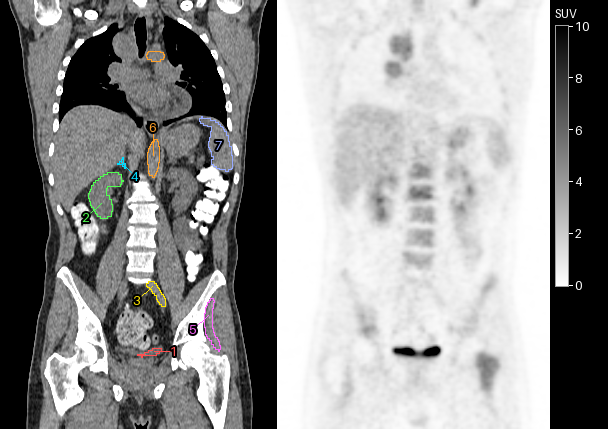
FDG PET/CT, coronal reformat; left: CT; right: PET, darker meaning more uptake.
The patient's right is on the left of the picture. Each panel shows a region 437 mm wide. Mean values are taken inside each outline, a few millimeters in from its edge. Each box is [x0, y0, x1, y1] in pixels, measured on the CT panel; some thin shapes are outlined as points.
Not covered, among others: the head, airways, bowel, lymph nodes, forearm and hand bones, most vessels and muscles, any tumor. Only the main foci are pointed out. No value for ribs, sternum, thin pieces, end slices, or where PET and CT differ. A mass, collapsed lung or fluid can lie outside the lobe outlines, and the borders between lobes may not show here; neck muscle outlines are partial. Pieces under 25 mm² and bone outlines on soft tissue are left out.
The plane lies in the middle of the trunk.
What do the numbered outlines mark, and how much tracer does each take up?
1: urinary bladder, peak above SUV 10, the top of the scale
2: right kidney, SUVmean 3.7
3: left iliac vein, SUVmean 1.4
4: right adrenal gland
5: left gluteus minimus, SUVmean 0.9
6: aorta, SUVmean 1.7
7: spleen, SUVmean 2.0
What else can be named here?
Left adrenal gland: [168, 159, 173, 162]
Left kidney: [166, 167, 198, 211]; SUVmean 2.5
Liver: [52, 105, 129, 211] and [130, 131, 142, 151]; SUVmean 2.2
Left lower lobe: [163, 94, 226, 126]; SUVmean 0.6
Right lower lobe: [58, 88, 141, 126]; SUVmean 0.8
Right middle lobe: [63, 77, 117, 93]; SUVmean 0.6
Left upper lobe: [163, 17, 223, 98]; SUVmean 0.5
Right upper lobe: [65, 24, 120, 78]; SUVmean 0.6
Stomach: [162, 124, 199, 156]; SUVmean 2.4; in or next to it: peak SUV 4.2 in this picture
Myocardium: [173, 94, 188, 111]
Left atrium: [129, 81, 167, 108]; SUVmean 1.5
Right iliac vein: [117, 279, 126, 297]; SUVmean 1.2
Inferior vena cava: [124, 118, 137, 143] and [136, 109, 139, 113]
Pulmonary artery: [124, 69, 146, 78] and [155, 64, 170, 74]; SUVmean 1.4
Left gluteus medius: [213, 287, 231, 349]; SUVmean 0.8
Right gluteus medius: [44, 279, 68, 355]; SUVmean 0.7
Right gluteus minimus: outline 69,296 72,296 78,309 78,325 76,326 74,340 69,346 57,353 56,350 62,346 65,340 70,321; SUVmean 0.8
Left iliopsoas: outline 161,208 167,221 167,228 170,230 170,237 179,260 179,267 182,270 182,297 184,298 187,295 201,277 209,275 209,280 198,299 190,310 179,319 175,319 172,316 171,307 158,278 157,230 160,226 158,215; SUVmean 0.7
Right iliopsoas: outline 122,208 127,216 125,221 126,239 123,247 125,259 121,268 121,276 111,299 104,305 101,316 96,316 83,299 72,274 74,272 78,275 88,287 93,290 97,289 96,275 98,268 107,245 112,241 113,232; SUVmean 0.7
Left ilium and acetabulum: outline 214,270 218,270 223,275 224,284 214,288 204,307 201,331 205,340 203,344 187,344 182,349 180,347 176,357 180,362 186,363 184,365 185,368 178,366 172,370 172,347 180,320 186,316 199,299; SUVmean 1.6
Left inferior pubic (ischiopubic) ramus: [154, 384, 164, 398]; SUVmean 1.1
Right ilium and acetabulum: outline 62,266 67,268 79,295 87,303 100,324 104,351 106,352 106,374 101,370 95,372 91,368 91,365 99,357 97,352 95,353 92,347 79,346 76,342 77,332 79,331 79,307 70,288 63,282 62,277 57,274; SUVmean 1.9
Right inferior pubic (ischiopubic) ramus and ischium: [112, 386, 121, 400]
Left clavicle: [180, 0, 191, 10]; SUVmean 0.7
Right clavicle: [85, 9, 96, 20]; SUVmean 0.8
Left femur: [180, 341, 229, 428]; SUVmean 1.0 outside the focus
Right femur: [44, 341, 96, 415]; SUVmean 1.0
Left humerus: [216, 0, 242, 12]; SUVmean 0.6
Right humerus: [34, 0, 60, 25]; SUVmean 0.7
Left scapula: [197, 0, 204, 6]
Right scapula: [74, 9, 80, 16]
Vertebrae (parts of 7 levels): [133, 0, 146, 6] and [138, 174, 142, 177] and [126, 182, 153, 201] and [128, 204, 157, 222] and [126, 227, 155, 246] and [126, 251, 154, 271] and [128, 277, 149, 284]; SUVmean 2.9 away from the focus
Right ribs: [93, 26, 106, 35] and [75, 39, 82, 46] and [63, 56, 69, 65] and [58, 71, 64, 80] and [56, 86, 62, 95] and [53, 103, 57, 111] and [53, 120, 57, 132] and [49, 142, 53, 154] and [48, 174, 52, 184] and [57, 206, 62, 213]
Left ribs: [178, 19, 190, 27] and [199, 34, 207, 42] and [211, 51, 217, 59] and [218, 67, 223, 78] and [223, 84, 229, 93] and [225, 101, 231, 111] and [227, 118, 231, 130] and [232, 142, 237, 154] and [234, 172, 237, 183] and [224, 202, 228, 211]
Increased uptake in or close to the urinary bladder lies at [115, 345, 163, 357]; peak above SUV 10, the top of the scale. Increased uptake in or close to the left kidney lies at [181, 206, 185, 209] and [190, 185, 194, 194]; brightest of these: peak SUV 5.0 in this picture. Increased uptake in or close to the right kidney lies at [96, 193, 107, 220] and [112, 178, 115, 181]; highest among them: peak SUV 6.2 in this picture.
A focus of increased uptake lies in the spine, at [133, 187, 154, 198]; peak SUV 6.0 in this picture. Focal uptake in the chest, right of the midline, next to the right upper lobe, at [113, 34, 134, 61]: peak SUV 5.5 in this picture. A focus of increased uptake lies in the left femur, at [200, 354, 218, 387]; peak SUV 5.4 in this picture. There is a focus of increased uptake in the chest, right of the midline, next to the right upper lobe (peak SUV 4.8 in this picture), at [108, 62, 125, 78]. There is a focus of increased uptake in the lower neck, left of the midline, next to the left scapula and the left clavicle (peak SUV 4.4 in this picture), at [194, 0, 198, 5].
Further areas of uptake in the abdomen or pelvis: [136, 165, 150, 177]; peak SUV 4.9 in this picture.